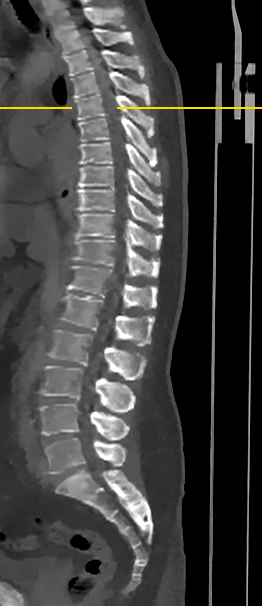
The yellow line on this side view shows where the following axial slice lies.
The line crosses the T5 vertebral body.
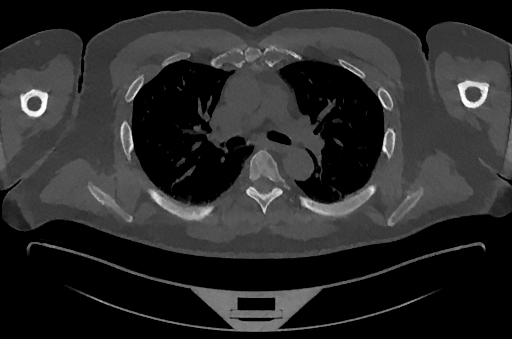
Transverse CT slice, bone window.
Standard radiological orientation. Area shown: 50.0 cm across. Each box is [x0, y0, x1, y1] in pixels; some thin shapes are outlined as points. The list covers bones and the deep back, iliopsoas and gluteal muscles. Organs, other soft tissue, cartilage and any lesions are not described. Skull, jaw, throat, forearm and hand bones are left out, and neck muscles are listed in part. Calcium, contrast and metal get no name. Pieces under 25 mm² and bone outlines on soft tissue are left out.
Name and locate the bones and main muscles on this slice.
Labeled structures:
- T5: [247, 151, 280, 181] and [245, 190, 281, 213]
- Left rib 3: [337, 58, 364, 76]
- Left rib 4: [377, 86, 393, 108]
- Left rib 5: [383, 128, 394, 156]
- Left rib 6: outline 372,183 376,183 376,188 367,201 337,216 309,210 299,198 333,205 359,194 and [281, 178, 287, 187]
- Right rib 3: [163, 52, 187, 65]
- Right rib 4: [124, 74, 143, 100]
- Right rib 5: [120, 120, 131, 157]
- Right rib 6: outline 146,186 184,208 219,205 200,219 183,219 155,202 147,193
- Sternum: [242, 48, 268, 69]
- Left humerus: [459, 79, 489, 109]
- Right humerus: [20, 88, 48, 118]
- Left scapula: outline 421,188 423,193 413,207 395,224 388,224 391,214 398,210 411,193
- Right scapula: outline 89,183 111,196 117,205 131,216 131,219 126,221 111,207 96,201 87,187
- Left paraspinal muscles: [269, 200, 307, 228]
- Right paraspinal muscles: [224, 200, 260, 228]